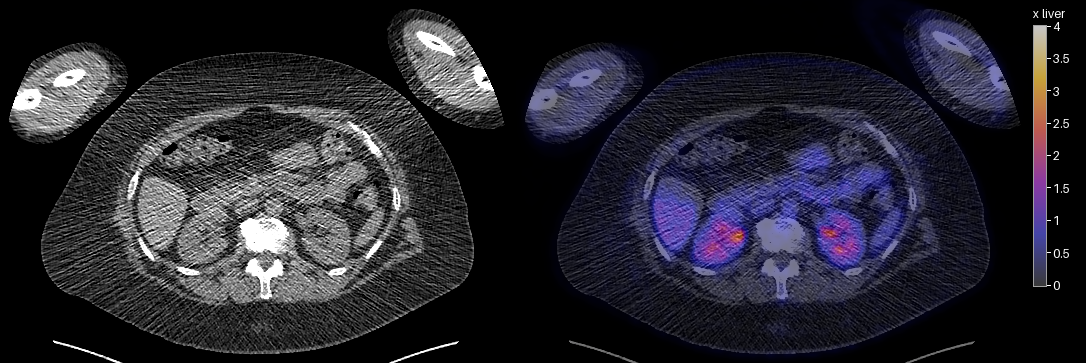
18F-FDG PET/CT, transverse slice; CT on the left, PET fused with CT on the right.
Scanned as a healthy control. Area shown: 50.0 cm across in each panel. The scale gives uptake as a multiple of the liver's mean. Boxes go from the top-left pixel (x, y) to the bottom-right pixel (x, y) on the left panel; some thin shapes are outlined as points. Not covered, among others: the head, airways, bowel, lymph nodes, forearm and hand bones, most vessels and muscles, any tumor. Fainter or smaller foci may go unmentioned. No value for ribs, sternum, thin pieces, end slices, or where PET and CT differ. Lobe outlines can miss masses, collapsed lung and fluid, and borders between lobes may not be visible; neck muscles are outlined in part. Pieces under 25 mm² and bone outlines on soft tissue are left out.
Abdominal level.
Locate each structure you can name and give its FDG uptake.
On this slice:
Gallbladder: (170, 162) to (178, 168)
Left kidney: (302, 208) to (349, 265); mean uptake 1.2 times the liver's
Right kidney: (176, 211) to (228, 264); mean uptake 1.3 times the liver's
Liver: (136, 176) to (188, 251); here 0.8 times the whole liver's mean
Pancreas: (219, 182) to (258, 201); mean uptake 0.5 times the liver's
Spleen: (355, 206) to (386, 250); mean uptake 0.6 times the liver's
Aorta: (265, 199) to (283, 216); mean uptake 0.7 times the liver's
Inferior vena cava: (235, 200) to (255, 214)
Left deep back muscles: (272, 269) to (331, 302); mean uptake 0.2 times the liver's
Right deep back muscles: (198, 270) to (257, 300); mean uptake 0.2 times the liver's
Left psoas: (289, 237) to (294, 254)
Right psoas: (235, 238) to (242, 254)
Vertebrae (parts of two levels): (241, 218) to (285, 250) and (246, 259) to (256, 272) and (274, 260) to (283, 274) and (252, 266) to (277, 299)
Right ribs: (129, 172) to (137, 196) and (138, 238) to (153, 259) and (178, 267) to (197, 274)
Left ribs: (369, 140) to (380, 154) and (394, 187) to (399, 208) and (366, 241) to (380, 257) and (329, 267) to (345, 274)
On PET there is increased uptake at (309, 230) to (318, 236), in or next to the left kidney (peak uptake 2.5 times the liver's mean). On PET there is increased uptake at (215, 231) to (226, 241), in or next to the right kidney (peak uptake 2.8 times the liver's mean).